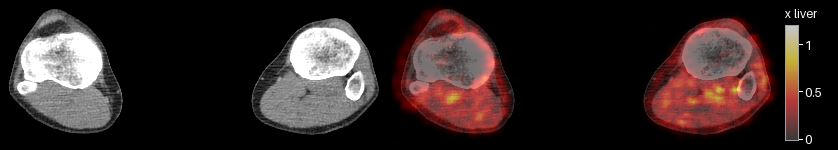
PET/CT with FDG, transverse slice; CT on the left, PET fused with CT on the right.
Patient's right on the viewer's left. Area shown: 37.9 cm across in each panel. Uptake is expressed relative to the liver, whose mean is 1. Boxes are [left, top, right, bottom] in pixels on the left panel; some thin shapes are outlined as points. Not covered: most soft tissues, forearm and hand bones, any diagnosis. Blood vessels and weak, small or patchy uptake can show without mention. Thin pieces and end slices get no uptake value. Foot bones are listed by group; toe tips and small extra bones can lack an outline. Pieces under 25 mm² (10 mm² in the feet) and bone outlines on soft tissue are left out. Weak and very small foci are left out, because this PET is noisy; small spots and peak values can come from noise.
Knee region.
Left fibula, [345, 72, 364, 100], mean uptake 0.1 times the liver's. The right fibula is at [17, 79, 36, 93]. Left tibia [290, 28, 360, 80]: mean uptake 0.1 times the liver's. Right tibia, [21, 33, 102, 88], mean uptake 0.1 times the liver's.